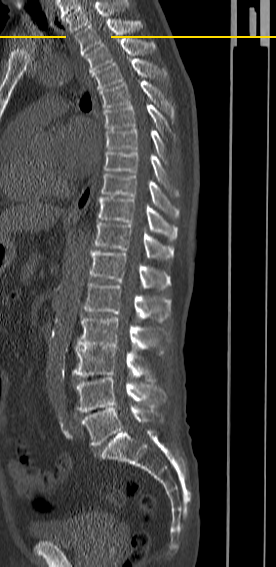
Sagittal CT along the spine; the yellow line, broken over the vertebra, marks the level of the next picture.
The line runs through the body of T2.
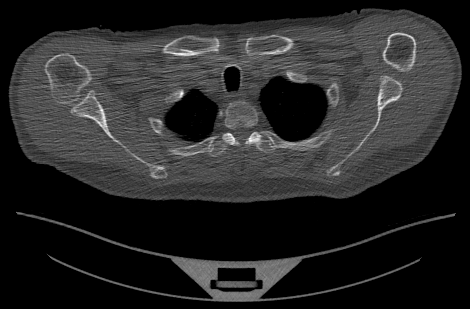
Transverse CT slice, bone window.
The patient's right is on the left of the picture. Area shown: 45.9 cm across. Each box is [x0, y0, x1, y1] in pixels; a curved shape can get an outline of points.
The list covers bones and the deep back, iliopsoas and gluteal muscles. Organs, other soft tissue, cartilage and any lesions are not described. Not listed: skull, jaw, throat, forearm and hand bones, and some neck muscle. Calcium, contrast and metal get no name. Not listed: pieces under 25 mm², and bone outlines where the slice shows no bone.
[{"structure": "T2", "location": "[225, 101, 258, 128]"}, {"structure": "part of T3", "location": "[247, 132, 272, 152] and [209, 141, 225, 155] and [223, 133, 234, 142]"}, {"structure": "left rib 1", "location": "[287, 71, 306, 82]"}, {"structure": "left rib 2", "location": "[327, 84, 338, 106]"}, {"structure": "left rib 3", "location": "outline 329,130 330,133 320,144 305,149 276,147 262,132 267,131 285,142 297,143 315,138"}, {"structure": "right rib 1", "location": "[166, 90, 182, 102]"}, {"structure": "right rib 2", "location": "[150, 118, 162, 132]"}, {"structure": "right rib 3", "location": "outline 215,136 206,151 184,156 172,152 175,148 193,146"}, {"structure": "left clavicle", "location": "[245, 35, 294, 57]"}, {"structure": "right clavicle", "location": "[162, 36, 218, 56]"}, {"structure": "left humerus", "location": "[382, 32, 416, 73]"}, {"structure": "right humerus", "location": "[44, 53, 91, 105]"}, {"structure": "left scapula", "location": "outline 382,75 391,76 401,83 399,98 382,110 376,128 344,161 339,173 330,175 330,167 351,152 373,127"}, {"structure": "right scapula", "location": "outline 88,90 95,92 104,109 110,133 139,158 163,165 163,177 150,175 140,161 91,119 71,113 71,106"}, {"structure": "left paraspinal muscles", "location": "[248, 149, 281, 172]"}, {"structure": "right paraspinal muscles", "location": "[208, 149, 238, 176]"}]